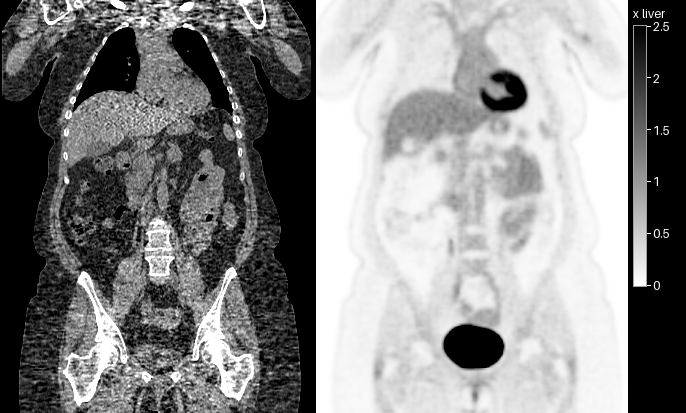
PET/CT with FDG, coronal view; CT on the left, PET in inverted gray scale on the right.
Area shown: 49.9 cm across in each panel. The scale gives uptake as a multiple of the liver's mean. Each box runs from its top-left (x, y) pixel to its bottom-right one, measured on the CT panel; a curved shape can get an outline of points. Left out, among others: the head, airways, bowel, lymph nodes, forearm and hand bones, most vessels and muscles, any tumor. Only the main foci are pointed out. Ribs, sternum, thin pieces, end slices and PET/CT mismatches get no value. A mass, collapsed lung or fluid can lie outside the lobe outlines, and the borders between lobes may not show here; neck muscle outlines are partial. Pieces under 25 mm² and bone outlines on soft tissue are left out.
The plane lies in the middle of the trunk.
Urinary bladder (135, 344) to (180, 365): peak over 2.5 x liver, where the scale ends. Gallbladder (85, 144) to (109, 159): mean uptake 0.5 times the liver's. Liver (67, 92) to (179, 167): here 1.0 times the whole liver's mean. Left lower lobe at (215, 104) to (231, 113). Right lower lobe, outline (85, 81) (121, 91) (100, 91) (82, 100) (74, 109) (80, 89), mean uptake 0.3 times the liver's. Right middle lobe (86, 64) to (137, 93): mean uptake 0.2 times the liver's. Left upper lobe, (172, 31) to (228, 103), mean uptake 0.3 times the liver's. The right upper lobe is at (95, 29) to (139, 66), mean uptake 0.2 times the liver's. Pancreas, (130, 154) to (151, 191) and (168, 144) to (181, 163), mean uptake 0.7 times the liver's. Spleen (224, 124) to (234, 141): mean uptake 0.6 times the liver's. Stomach, (168, 119) to (193, 135), mean uptake 0.7 times the liver's. The left thyroid lobe is at (155, 0) to (165, 8). Right thyroid lobe: (144, 0) to (154, 9). Myocardium outline (181, 76) (194, 76) (203, 82) (208, 89) (209, 100) (203, 109) (198, 112) (172, 112) (165, 107) (163, 102) (164, 92) (168, 102) (176, 108) (194, 108) (202, 102) (204, 94) (200, 86) (194, 81) (178, 81) (177, 79): mean uptake 2.4 times the liver's. Right atrium, (136, 70) to (161, 102), mean uptake 0.9 times the liver's. Left ventricle, (165, 81) to (203, 107), mean uptake 2.2 times the liver's. Aorta, (146, 34) to (173, 87) and (157, 177) to (167, 213), mean uptake 0.8 times the liver's. The left iliac vein is at (169, 271) to (182, 296), mean uptake 0.7 times the liver's. Right iliac vein: (136, 271) to (144, 292). The inferior vena cava is at (140, 192) to (153, 226), mean uptake 0.7 times the liver's. Portal and splenic vein: (128, 135) to (132, 138) and (166, 152) to (168, 156). Pulmonary artery (164, 51) to (181, 69): mean uptake 0.9 times the liver's. The left gluteus medius is at (226, 278) to (253, 349), mean uptake 0.3 times the liver's. The right gluteus medius is at (62, 286) to (86, 358), mean uptake 0.3 times the liver's. Left gluteus minimus outline (222, 305) (226, 308) (229, 327) (236, 341) (237, 350) (232, 348) (230, 341) (224, 336) (219, 317) (219, 310): mean uptake 0.3 times the liver's. Right gluteus minimus (75, 300) to (95, 353): mean uptake 0.3 times the liver's. Left iliopsoas, outline (173, 233) (176, 234) (184, 252) (195, 261) (199, 271) (199, 279) (201, 280) (201, 296) (203, 297) (208, 293) (214, 284) (220, 284) (217, 296) (199, 320) (195, 317) (190, 303) (185, 298) (181, 288) (175, 263) (175, 249) (172, 244), mean uptake 0.3 times the liver's. Right iliopsoas (96, 242) to (142, 323): mean uptake 0.3 times the liver's. Left ilium and acetabulum outline (230, 267) (234, 269) (235, 274) (229, 280) (222, 294) (218, 310) (218, 327) (223, 335) (223, 342) (210, 340) (204, 345) (202, 343) (198, 347) (198, 358) (193, 359) (192, 354) (197, 328) (218, 296) (225, 272): mean uptake 0.5 times the liver's. The left inferior pubic (ischiopubic) ramus is at (169, 372) to (180, 383). Right ilium and acetabulum, outline (82, 271) (89, 275) (98, 301) (118, 328) (126, 350) (126, 362) (121, 361) (119, 350) (107, 345) (97, 345) (94, 340) (98, 330) (96, 310) (87, 291) (81, 283) (77, 282), mean uptake 0.5 times the liver's. Right pubic bone at (141, 372) to (150, 383). The left clavicle is at (180, 1) to (192, 11). Right clavicle: (111, 0) to (124, 8) and (140, 18) to (145, 25). Left femur, (202, 338) to (252, 400), mean uptake 0.3 times the liver's. Right femur, (63, 343) to (117, 405), mean uptake 0.3 times the liver's. The left humerus is at (240, 0) to (265, 28), mean uptake 0.3 times the liver's. Right humerus, (41, 0) to (69, 24), mean uptake 0.3 times the liver's. The right scapula is at (74, 0) to (81, 8). Vertebrae (parts of three levels), (149, 217) to (164, 225) and (144, 230) to (171, 249) and (145, 256) to (173, 274), mean uptake 0.6 times the liver's. The right ribs are at (116, 22) to (126, 28) and (102, 38) to (106, 43) and (92, 53) to (96, 59) and (83, 66) to (89, 74) and (76, 82) to (81, 88) and (70, 97) to (75, 102) and (65, 110) to (70, 118) and (63, 127) to (67, 135) and (63, 152) to (67, 159) and (65, 177) to (68, 182). Left ribs: (183, 23) to (194, 28) and (202, 35) to (206, 41) and (212, 53) to (217, 61) and (219, 69) to (224, 77) and (227, 86) to (231, 93) and (232, 103) to (236, 107) and (233, 116) to (238, 122) and (236, 129) to (241, 137) and (238, 148) to (241, 154) and (240, 171) to (243, 179).
On PET there is increased uptake at (127, 325) to (187, 368), in or next to the urinary bladder (peak over 2.5 x liver, where the scale ends). The bladder's uptake reaches beyond its CT outline.